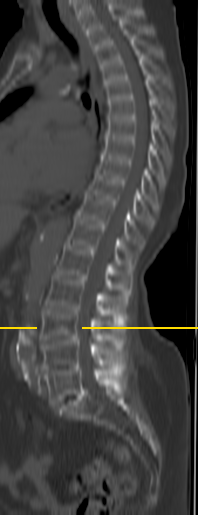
Sagittal CT along the spine; the yellow line, broken over the vertebra, marks the level of the next picture.
The line runs through the body of L3.
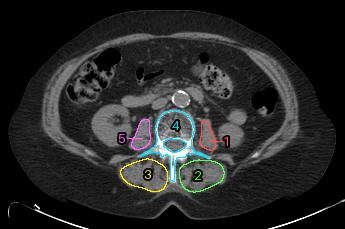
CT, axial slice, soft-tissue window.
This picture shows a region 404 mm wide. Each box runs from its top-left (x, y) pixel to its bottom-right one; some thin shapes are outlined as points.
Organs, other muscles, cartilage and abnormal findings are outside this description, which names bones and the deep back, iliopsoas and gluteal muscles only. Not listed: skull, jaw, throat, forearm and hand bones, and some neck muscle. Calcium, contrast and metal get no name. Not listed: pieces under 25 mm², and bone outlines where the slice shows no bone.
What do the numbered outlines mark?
1: left psoas
2: left deep back muscles
3: right deep back muscles
4: L3 vertebra
5: right psoas